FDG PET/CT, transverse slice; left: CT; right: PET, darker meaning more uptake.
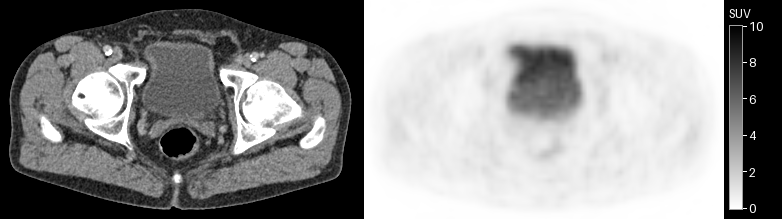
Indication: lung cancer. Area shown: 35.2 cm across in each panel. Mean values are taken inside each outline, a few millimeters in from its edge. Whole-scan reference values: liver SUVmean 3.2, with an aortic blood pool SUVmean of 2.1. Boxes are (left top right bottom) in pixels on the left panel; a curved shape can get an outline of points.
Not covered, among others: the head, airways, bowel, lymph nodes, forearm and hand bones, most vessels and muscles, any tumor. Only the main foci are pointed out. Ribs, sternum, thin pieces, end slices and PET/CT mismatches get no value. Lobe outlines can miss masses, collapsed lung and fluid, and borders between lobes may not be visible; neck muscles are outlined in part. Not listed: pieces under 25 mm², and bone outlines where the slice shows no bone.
Pelvis.
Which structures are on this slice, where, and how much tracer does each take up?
Outlined structures:
- Urinary bladder: (142 42 220 117); peak SUV 8.2 in this picture
- Left femoral artery: (250 51 260 60)
- Right external iliac or femoral artery: (104 45 112 55)
- Left femoral vein: (239 54 250 66)
- Right external iliac or femoral vein: (113 47 123 60)
- Left gluteus maximus: (193 148 326 195); SUVmean 0.7
- Right gluteus maximus: (25 139 158 194); SUVmean 0.8
- Right gluteus medius: (21 84 47 135); SUVmean 1.0
- Right gluteus minimus: (45 104 58 121)
- Left iliopsoas: (256 51 295 87); SUVmean 0.9
- Right iliopsoas: (71 42 104 64); SUVmean 0.9
- Left acetabulum, superior pubic ramus and ischium: outline 221,68 257,76 252,87 244,88 240,101 244,102 247,115 254,122 274,130 270,137 238,153 234,153 238,140 234,93 221,80; SUVmean 1.0
- Right hip bone around the acetabulum: (87 64 146 146); SUVmean 1.0
- Coccyx or lowest sacrum: (173 175 180 181)
- Left femur: (242 80 303 127) and (301 117 325 148); SUVmean 0.5
- Right femur: (71 72 123 119) and (40 116 60 141); SUVmean 0.5